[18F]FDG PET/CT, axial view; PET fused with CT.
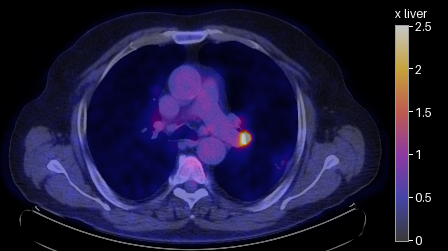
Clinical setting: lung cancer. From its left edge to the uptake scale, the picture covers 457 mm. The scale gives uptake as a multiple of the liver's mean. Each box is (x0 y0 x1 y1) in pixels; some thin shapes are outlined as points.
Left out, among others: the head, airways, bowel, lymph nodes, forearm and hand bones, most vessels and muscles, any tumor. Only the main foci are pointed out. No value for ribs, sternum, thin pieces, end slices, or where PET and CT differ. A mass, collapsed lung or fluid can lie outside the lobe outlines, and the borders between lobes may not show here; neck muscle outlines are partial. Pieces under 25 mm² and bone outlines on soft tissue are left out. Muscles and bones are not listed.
Thoracic level.
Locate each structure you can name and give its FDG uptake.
Left lower lobe (215 148 281 200): mean uptake 0.3 times the liver's. Right lower lobe: (140 166 172 197). The left upper lobe is at (200 42 296 171), mean uptake 0.2 times the liver's. Right upper lobe, (87 46 183 197), mean uptake 0.2 times the liver's. Aorta, (168 65 200 100) and (197 137 226 164), mean uptake 0.8 times the liver's. Pulmonary artery (193 81 237 141): mean uptake 0.8 times the liver's.
Focal uptake in the left lung field, in or next to the left upper lobe, at (239 130 251 146): peak above 2.5 times the liver's mean, the top of the scale.